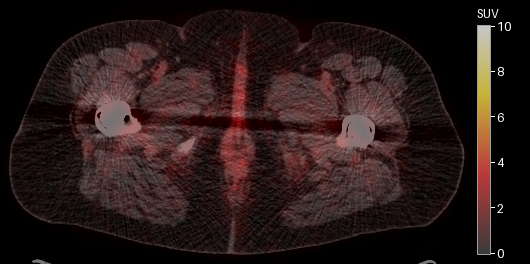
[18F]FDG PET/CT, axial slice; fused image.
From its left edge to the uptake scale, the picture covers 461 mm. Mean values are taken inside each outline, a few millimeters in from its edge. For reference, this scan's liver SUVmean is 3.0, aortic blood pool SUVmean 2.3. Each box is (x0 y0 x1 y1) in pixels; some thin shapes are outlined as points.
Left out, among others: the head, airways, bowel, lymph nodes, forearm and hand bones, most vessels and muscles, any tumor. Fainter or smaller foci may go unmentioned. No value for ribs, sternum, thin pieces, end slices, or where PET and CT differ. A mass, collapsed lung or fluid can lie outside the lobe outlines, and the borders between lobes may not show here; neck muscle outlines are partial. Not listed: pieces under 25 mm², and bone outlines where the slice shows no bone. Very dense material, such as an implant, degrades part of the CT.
The slice passes through the pelvis.
Left gluteus maximus (288 162 393 223): SUVmean 0.6. The right gluteus maximus is at (88 153 182 221), SUVmean 0.6. Right ischium at (179 138 195 152). Left femur, (335 113 374 147), SUVmean 0.6. Right femur (95 99 139 136): SUVmean 0.6.